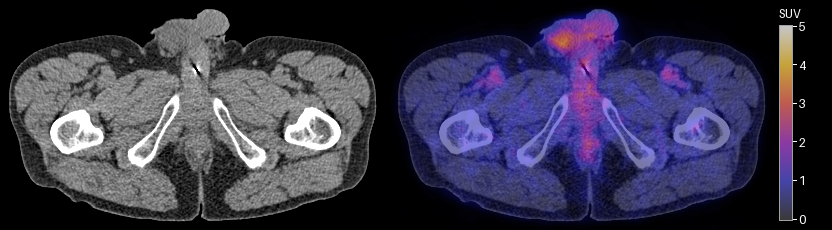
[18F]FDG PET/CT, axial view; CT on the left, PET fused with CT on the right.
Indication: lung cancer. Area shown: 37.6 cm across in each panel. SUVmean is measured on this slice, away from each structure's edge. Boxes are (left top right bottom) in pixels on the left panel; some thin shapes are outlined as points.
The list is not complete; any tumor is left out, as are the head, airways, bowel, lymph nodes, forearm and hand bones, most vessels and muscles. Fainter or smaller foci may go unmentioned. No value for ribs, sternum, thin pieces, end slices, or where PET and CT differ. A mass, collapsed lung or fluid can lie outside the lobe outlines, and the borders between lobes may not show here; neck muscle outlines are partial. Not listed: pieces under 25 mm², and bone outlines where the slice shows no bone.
Pelvis.
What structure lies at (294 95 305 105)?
Left iliopsoas muscle.
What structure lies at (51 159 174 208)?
Right gluteus maximus, mean SUV 0.6.
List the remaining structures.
Left ischiopubic ramus and ischium: outline 214,98 219,98 225,106 234,127 265,152 260,165 249,167 238,154 212,108; mean SUV 0.8
Right ischiopubic ramus and ischium: outline 174,95 179,98 179,105 159,138 153,158 142,167 132,164 129,149 154,130 164,106; mean SUV 0.9
Left gluteus maximus: (228 155 342 208); mean SUV 0.6
Left femur: (285 107 340 150); mean SUV 0.8
Right femur: (50 109 102 153); mean SUV 0.9